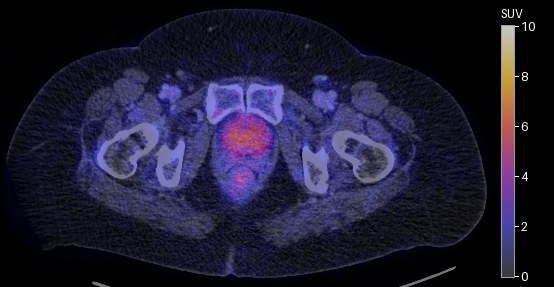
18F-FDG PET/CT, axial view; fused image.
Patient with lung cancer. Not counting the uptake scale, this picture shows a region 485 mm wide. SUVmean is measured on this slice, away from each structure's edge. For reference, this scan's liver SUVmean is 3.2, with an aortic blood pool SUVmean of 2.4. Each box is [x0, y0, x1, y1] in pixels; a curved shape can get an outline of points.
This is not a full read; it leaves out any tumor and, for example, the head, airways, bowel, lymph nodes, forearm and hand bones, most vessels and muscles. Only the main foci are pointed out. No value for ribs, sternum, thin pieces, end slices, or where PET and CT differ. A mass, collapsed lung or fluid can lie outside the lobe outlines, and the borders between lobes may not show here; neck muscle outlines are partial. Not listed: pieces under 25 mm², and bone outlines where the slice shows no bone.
Pelvic level.
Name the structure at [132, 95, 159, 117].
Right iliopsoas, SUVmean 1.1.
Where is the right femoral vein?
At [167, 87, 179, 97].
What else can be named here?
Left pubic bone: [246, 84, 282, 123]; SUVmean 2.0
Left iliopsoas: [335, 107, 360, 126]; SUVmean 1.1
Left femur: [331, 129, 393, 182]; SUVmean 0.7
Right ischium: [157, 141, 183, 186]; SUVmean 1.4
Left femoral vein: [315, 93, 325, 103]
Right pubic bone: [206, 84, 243, 123]; SUVmean 2.1
Right gluteus maximus: [87, 176, 211, 237]; SUVmean 0.7
Left ischium: [303, 146, 328, 192]; SUVmean 1.0
Right femoral artery: [161, 86, 168, 95]
Left gluteus maximus: [263, 180, 399, 245]; SUVmean 0.8
Right femur: [97, 121, 160, 178]; SUVmean 0.8
Urinary bladder: [221, 113, 271, 147]; peak SUV 5.8 in this picture